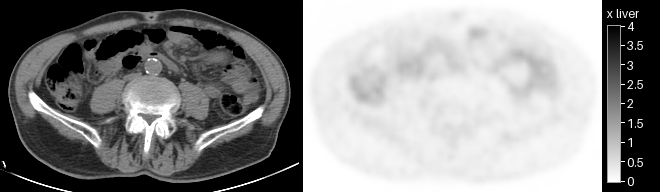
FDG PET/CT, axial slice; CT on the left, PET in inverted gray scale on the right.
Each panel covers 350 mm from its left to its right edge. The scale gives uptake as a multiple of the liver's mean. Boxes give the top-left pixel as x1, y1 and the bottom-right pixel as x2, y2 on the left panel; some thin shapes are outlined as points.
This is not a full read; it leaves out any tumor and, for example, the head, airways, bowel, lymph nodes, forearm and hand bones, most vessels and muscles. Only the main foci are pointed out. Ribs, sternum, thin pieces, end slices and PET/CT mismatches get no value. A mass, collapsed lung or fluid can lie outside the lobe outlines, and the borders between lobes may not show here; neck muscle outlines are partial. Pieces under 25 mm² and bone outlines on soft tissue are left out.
Lower abdomen, at the iliac crests.
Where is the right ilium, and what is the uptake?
Outline 30,92 57,113 92,128 99,137 100,144 95,146 81,133 36,109 30,100; mean uptake 0.4 times the liver's.
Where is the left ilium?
Outline 260,107 262,112 259,117 219,136 201,149 196,148 197,141 204,133 234,123.
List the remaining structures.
Left deep back muscles: x1=152 y1=141 x2=195 y2=173; mean uptake 0.3 times the liver's
Vertebrae (parts of two levels): outline 130,93 146,103 172,105 169,111 175,121 174,131 166,136 164,127 156,121 146,151 144,123 136,122 130,131 125,127 129,114 124,100 and x1=133 y1=123 x2=144 y2=132 and x1=155 y1=124 x2=163 y2=135
Right psoas: x1=90 y1=80 x2=122 y2=112; mean uptake 0.3 times the liver's
Aorta: x1=144 y1=59 x2=161 y2=73; mean uptake 0.8 times the liver's
Right deep back muscles: x1=100 y1=132 x2=141 y2=170; mean uptake 0.3 times the liver's
Left psoas: x1=182 y1=84 x2=207 y2=117; mean uptake 0.2 times the liver's
Right gluteus medius: outline 46,117 55,119 76,131 85,141 82,143 63,135 46,121